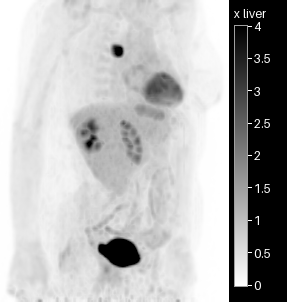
FDG PET maximum intensity projection (MIP), seen from 45° right of the front (right anterior oblique), from the shoulders to the upper thighs; darker means more uptake.
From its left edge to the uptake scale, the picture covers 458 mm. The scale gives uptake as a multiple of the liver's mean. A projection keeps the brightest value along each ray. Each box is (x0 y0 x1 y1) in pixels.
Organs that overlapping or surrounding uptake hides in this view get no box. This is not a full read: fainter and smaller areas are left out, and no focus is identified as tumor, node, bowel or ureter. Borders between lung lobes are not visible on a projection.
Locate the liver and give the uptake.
At (66 101 172 202); projected value about 1.1 x the liver's mean.
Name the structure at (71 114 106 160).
Right kidney, peak above 4 times the liver's mean, the top of the scale.
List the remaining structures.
Urinary bladder: (96 236 143 267); peak above 4 times the liver's mean, the top of the scale
Heart: (121 61 184 110); peak uptake 2.9 times the liver's mean
Left kidney: (114 116 149 167); peak uptake 2.7 times the liver's mean
There is a focus of increased uptake in the chest, near the midline (peak above 4 times the liver's mean, the top of the scale), at (109 44 125 57).